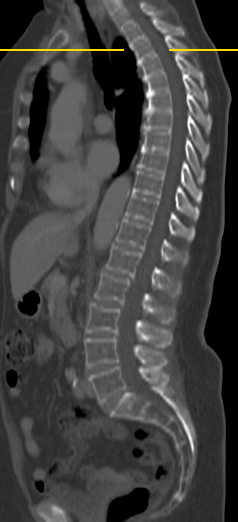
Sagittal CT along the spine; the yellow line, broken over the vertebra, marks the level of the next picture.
The line runs through the body of T3.
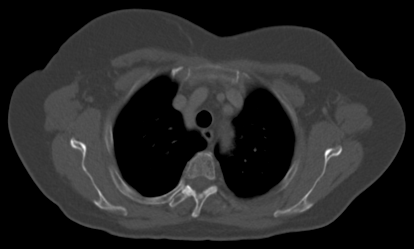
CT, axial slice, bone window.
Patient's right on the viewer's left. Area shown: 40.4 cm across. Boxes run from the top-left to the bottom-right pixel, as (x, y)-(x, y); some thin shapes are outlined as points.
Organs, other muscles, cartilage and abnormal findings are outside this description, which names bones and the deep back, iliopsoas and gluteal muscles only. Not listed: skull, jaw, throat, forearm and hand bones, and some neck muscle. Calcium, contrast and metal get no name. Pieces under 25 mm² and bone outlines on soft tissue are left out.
| Structure | Location |
|---|---|
| T3 vertebra | (186, 153)-(214, 178) and (191, 187)-(216, 217) |
| part of T4 | (169, 185)-(191, 206) |
| left 2nd rib | (272, 74)-(297, 124) |
| left 3rd rib | (281, 162)-(297, 189) |
| right 2nd rib | (120, 71)-(155, 108) |
| right 3rd rib | (106, 124)-(113, 152) |
| right 4th rib | outline (109, 168) (116, 170) (123, 183) (141, 199) (163, 196) (176, 188) (183, 178) (184, 183) (168, 202) (141, 203) (118, 189) |
| sternum | (188, 65)-(238, 82) |
| left scapula | outline (337, 145) (341, 147) (341, 152) (329, 159) (323, 175) (308, 197) (312, 204) (301, 211) (275, 214) (276, 210) (292, 206) (310, 189) (322, 171) (325, 150) |
| right scapula | outline (72, 138) (86, 145) (84, 164) (102, 194) (112, 204) (125, 207) (125, 212) (101, 208) (94, 202) (97, 192) (82, 168) (81, 152) (70, 145) |
| left deep back muscles | (203, 198)-(228, 215) |
| right deep back muscles | (171, 198)-(193, 215) |